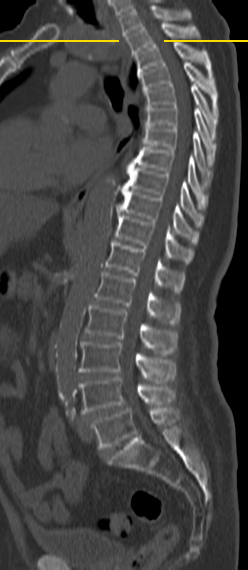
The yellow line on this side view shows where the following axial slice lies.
Level: T2.
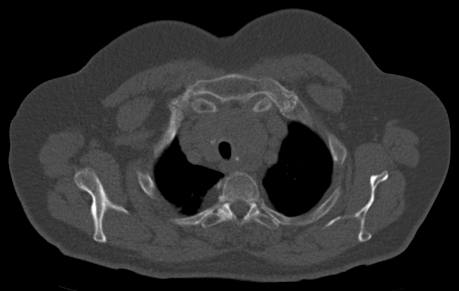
Axial CT, bone window.
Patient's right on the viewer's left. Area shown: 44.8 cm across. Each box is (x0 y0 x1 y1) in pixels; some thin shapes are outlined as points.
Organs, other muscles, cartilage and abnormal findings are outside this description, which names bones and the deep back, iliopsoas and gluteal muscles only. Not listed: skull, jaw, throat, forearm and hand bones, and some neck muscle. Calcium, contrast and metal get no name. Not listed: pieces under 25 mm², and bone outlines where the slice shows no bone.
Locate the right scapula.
Outline 87,168 95,173 108,198 126,211 109,210 105,213 102,225 106,237 104,242 94,239 92,198 77,186 74,178 77,172.
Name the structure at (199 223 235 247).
Right deep back muscles.
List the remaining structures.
Left ribs: (284 100 310 127) and (330 136 344 166) and outline 338,190 332,206 307,221 281,222 261,207 262,203 285,217 304,217 315,212
Right clavicle: (191 98 215 112)
Right ribs: outline 173,109 179,111 182,117 173,131 170,143 158,153 159,139 165,136 170,129 and (139 173 156 195) and (175 197 221 224)
Sternum: (196 73 266 101)
Left scapula: outline 383,171 387,172 387,178 376,186 373,202 364,217 363,227 370,234 368,239 358,240 359,223 354,218 327,225 335,216 351,211 355,213 363,207 370,198 370,177
T2 vertebra: (222 173 258 201)
Left clavicle: (253 98 272 111)
Part of T3: outline 249,203 255,203 259,213 275,220 278,226 271,229 253,218 246,221 243,217 251,207 and (202 203 235 227)
Left deep back muscles: (245 223 279 249)